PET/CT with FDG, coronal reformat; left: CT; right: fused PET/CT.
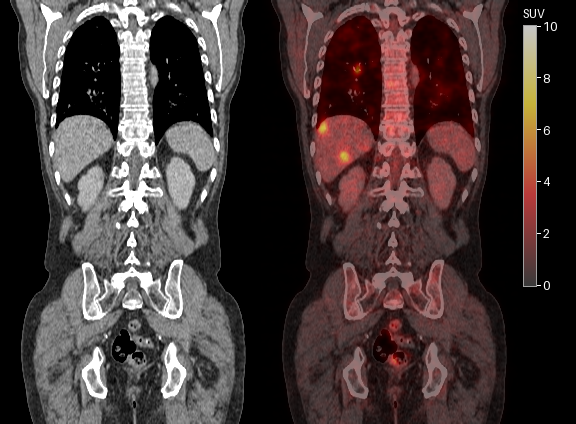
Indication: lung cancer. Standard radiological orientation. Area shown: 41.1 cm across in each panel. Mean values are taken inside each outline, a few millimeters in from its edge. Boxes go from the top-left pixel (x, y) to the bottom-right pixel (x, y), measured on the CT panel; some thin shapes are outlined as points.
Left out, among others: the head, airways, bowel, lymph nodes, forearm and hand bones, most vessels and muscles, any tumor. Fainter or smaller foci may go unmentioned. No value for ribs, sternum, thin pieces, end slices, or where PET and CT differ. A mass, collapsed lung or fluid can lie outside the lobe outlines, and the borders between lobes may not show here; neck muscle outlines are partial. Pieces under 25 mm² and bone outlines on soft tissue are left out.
The plane lies in the back part of the trunk.
| Structure | Location | Uptake |
|---|---|---|
| left kidney | (166, 158) to (194, 207) | SUVmean 1.8, similar to the liver |
| right kidney | (78, 167) to (102, 209) | SUVmean 2.1, similar to the liver |
| liver | (54, 116) to (112, 181) | SUVmean 2.1 |
| left lower lobe | (150, 38) to (210, 143) | SUVmean 1.1, below the liver |
| right lower lobe | (56, 47) to (119, 138) | SUVmean 1.1, below the liver |
| left upper lobe | (151, 17) to (197, 50) | SUVmean 1.0, below the liver |
| right upper lobe | (65, 17) to (117, 55) | SUVmean 1.4, below the liver |
| spleen | (166, 124) to (214, 172) | SUVmean 1.9, similar to the liver |
| aorta | (150, 66) to (157, 85) | - |
| left deep back muscles | (137, 201) to (171, 265) and (137, 0) to (148, 7) | SUVmean 0.6 |
| right deep back muscles | (92, 210) to (126, 275) and (109, 0) to (122, 5) | SUVmean 0.7 |
| left gluteus maximus | (186, 300) to (232, 423) | SUVmean 0.6 |
| right gluteus maximus | (35, 298) to (77, 423) | SUVmean 0.5 |
| left gluteus medius | (181, 265) to (204, 331) | SUVmean 0.8 |
| right gluteus medius | (62, 268) to (83, 322) | SUVmean 0.7 |
| left ilium | (164, 259) to (182, 318) | SUVmean 1.6 |
| left hip bone | (161, 343) to (185, 397) | SUVmean 0.8 |
| right ilium | (82, 263) to (99, 320) | SUVmean 1.5 |
| right hip bone | (82, 347) to (105, 397) | SUVmean 0.7 |
| sacrum | (140, 280) to (167, 314) and (96, 280) to (123, 316) and (122, 293) to (142, 309) | SUVmean 1.4 |
| left scapula | outline (217, 4) (219, 4) (220, 8) (216, 19) (216, 29) (221, 53) (221, 82) (218, 91) (215, 87) (220, 78) (220, 53) (217, 36) (210, 19) (205, 18) (202, 14) (203, 11) (211, 11) | SUVmean 0.9 |
| right scapula | outline (41, 4) (47, 6) (52, 13) (59, 13) (60, 15) (48, 26) (45, 39) (45, 70) (43, 78) (47, 97) (43, 97) (42, 87) (46, 19) (42, 12) | SUVmean 0.9 |
| vertebrae (parts of 17 levels) | (123, 0) to (136, 5) and (148, 0) to (154, 7) and (104, 2) to (143, 16) and (120, 17) to (127, 27) and (137, 17) to (149, 25) and (122, 32) to (145, 46) and (121, 47) to (145, 61) and (121, 62) to (145, 76) and (122, 77) to (146, 91) and (121, 92) to (147, 106) and (120, 109) to (149, 123) and (121, 124) to (149, 140) and (121, 143) to (133, 155) and (137, 143) to (149, 157) and (120, 161) to (127, 175) and (140, 163) to (149, 177) and outline (125, 180) (129, 191) (137, 191) (141, 182) (144, 182) (148, 188) (161, 189) (161, 196) (143, 194) (140, 197) (140, 211) (133, 202) (125, 209) (125, 197) (123, 194) (117, 194) (116, 196) (107, 194) (109, 189) (120, 188) and (118, 201) to (123, 209) and (142, 203) to (147, 211) and (127, 212) to (137, 226) and (116, 223) to (119, 228) and (127, 233) to (135, 245) and (124, 251) to (138, 264) and (115, 266) to (149, 280) | SUVmean 2.5 outside the focus |
| right ribs | outline (100, 4) (103, 4) (105, 8) (102, 10) (97, 10) (96, 12) (90, 12) (76, 22) (76, 19) (85, 9) (91, 8) (92, 6) (99, 6) and (111, 19) to (119, 25) and (118, 30) to (122, 38) and (63, 32) to (71, 42) and (120, 45) to (122, 50) and (58, 47) to (63, 57) and (56, 62) to (61, 72) and (53, 77) to (59, 87) and (52, 94) to (57, 106) and (51, 114) to (55, 127) and (49, 143) to (53, 157) and (117, 143) to (119, 151) and (112, 167) to (118, 177) and (55, 173) to (59, 183) and (65, 193) to (69, 203) | - |
| left ribs | (170, 4) to (179, 10) and (151, 13) to (162, 20) and (186, 19) to (197, 31) and (144, 30) to (149, 38) and (198, 38) to (204, 50) and (145, 43) to (147, 50) and (201, 54) to (207, 65) and (205, 71) to (210, 83) and (207, 90) to (212, 102) and (211, 109) to (216, 121) and (214, 139) to (218, 151) and (150, 143) to (153, 153) and (151, 167) to (158, 177) and (211, 169) to (214, 179) and (201, 189) to (205, 200) | - |
There is a focus of increased uptake in the chest, right of the midline, next to the liver and the right lower lobe (peak SUV 7.3 in this picture), at (57, 120) to (66, 134). A focus of increased uptake lies in the right lung field, in or next to the right lower lobe, at (92, 64) to (100, 76); peak SUV 5.8 in this picture. There is a focus of increased uptake in the spine (peak SUV 4.3 in this picture), at (128, 83) to (131, 85).
There is also increased uptake at (77, 150) to (88, 162) (peak SUV 7.0 in this picture).